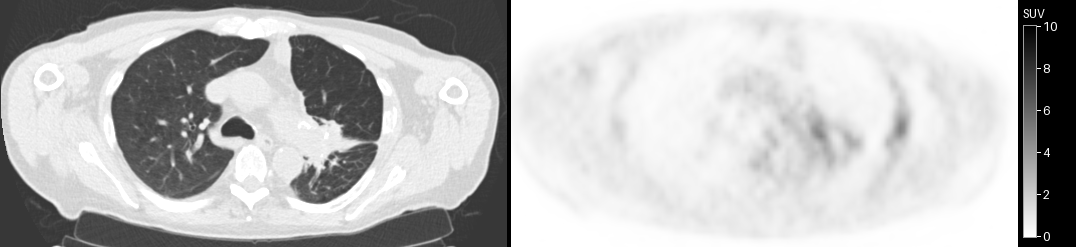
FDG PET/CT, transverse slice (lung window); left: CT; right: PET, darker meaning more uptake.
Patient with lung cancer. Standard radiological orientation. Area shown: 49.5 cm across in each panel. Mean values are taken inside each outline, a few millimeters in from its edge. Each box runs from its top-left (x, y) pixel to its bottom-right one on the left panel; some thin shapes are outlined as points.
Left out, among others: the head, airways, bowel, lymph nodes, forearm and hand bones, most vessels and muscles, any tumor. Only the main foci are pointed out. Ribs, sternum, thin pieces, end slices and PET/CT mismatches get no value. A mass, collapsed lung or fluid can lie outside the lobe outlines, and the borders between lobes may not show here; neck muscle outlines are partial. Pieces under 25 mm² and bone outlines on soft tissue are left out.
The slice passes through the chest.
Anatomy and uptake:
Left lower lobe: (291, 145) to (376, 204) and (337, 138) to (343, 144); SUVmean about 0.7 outside the focus
Right lower lobe: outline (224, 166) (222, 173) (213, 184) (200, 193) (177, 199) (169, 197) (193, 188) (201, 181) (216, 174)
Left upper lobe: (289, 35) to (382, 145); SUVmean about 0.4
Right upper lobe: (111, 31) to (268, 196); SUVmean about 0.4
Aorta: (231, 71) to (271, 107) and (272, 146) to (302, 179); SUVmean about 1.4
Pulmonary artery: (274, 109) to (299, 142)
Left deep back muscles: (255, 198) to (293, 222); SUVmean about 0.8
Right deep back muscles: (209, 197) to (243, 220); SUVmean about 0.8
Left humerus: (440, 78) to (467, 103); SUVmean about 1.0
Right humerus: (34, 63) to (63, 90); SUVmean about 0.9
Left scapula: outline (396, 166) (404, 171) (402, 179) (379, 193) (353, 218) (347, 219) (347, 215) (354, 212) (361, 202) (373, 196) (383, 186); SUVmean about 1.1
Right scapula: outline (81, 142) (91, 144) (101, 163) (136, 206) (123, 198) (112, 179) (98, 165) (87, 161) (81, 155); SUVmean about 1.0
Sternum: (233, 18) to (267, 37)
Vertebra: (235, 146) to (267, 180) and (231, 186) to (268, 207); SUVmean about 1.8
Right ribs: (140, 38) to (163, 53) and (106, 74) to (122, 94) and (104, 117) to (114, 148) and outline (143, 189) (163, 200) (175, 203) (208, 201) (192, 209) (167, 210) (144, 194)
Left ribs: (345, 46) to (364, 60) and (378, 80) to (391, 94) and (383, 109) to (396, 131) and outline (371, 171) (373, 174) (365, 187) (337, 210) (303, 210) (291, 206) (286, 198) (309, 205) (325, 205) (347, 194)
There is a focus of increased uptake at the edge of a left rib (peak SUV 4.8 in this picture), at (382, 118) to (396, 139). A focus of increased uptake lies in the chest, left of the midline, next to the left upper lobe and the pulmonary artery, at (300, 118) to (318, 155); peak SUV 4.7 in this picture. A focus of increased uptake lies at the edge of the left lower lobe, at (335, 135) to (344, 145); peak SUV 3.2 in this picture.